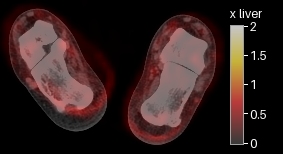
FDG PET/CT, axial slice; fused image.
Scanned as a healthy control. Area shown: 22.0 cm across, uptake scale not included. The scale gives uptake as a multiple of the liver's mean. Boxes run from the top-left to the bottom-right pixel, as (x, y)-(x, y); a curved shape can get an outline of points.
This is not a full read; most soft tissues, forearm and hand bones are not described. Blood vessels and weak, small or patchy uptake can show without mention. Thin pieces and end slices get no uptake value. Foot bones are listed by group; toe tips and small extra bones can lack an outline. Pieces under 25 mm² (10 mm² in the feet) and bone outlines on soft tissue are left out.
The slice passes through the ankles or feet.
The left tarsal bones are at (141, 28)-(206, 126), mean uptake 0.1 times the liver's. Right tarsal bones, (19, 21)-(92, 111), mean uptake 0.2 times the liver's.